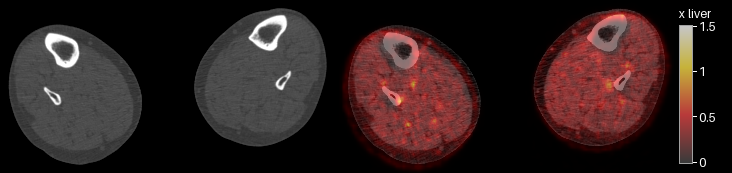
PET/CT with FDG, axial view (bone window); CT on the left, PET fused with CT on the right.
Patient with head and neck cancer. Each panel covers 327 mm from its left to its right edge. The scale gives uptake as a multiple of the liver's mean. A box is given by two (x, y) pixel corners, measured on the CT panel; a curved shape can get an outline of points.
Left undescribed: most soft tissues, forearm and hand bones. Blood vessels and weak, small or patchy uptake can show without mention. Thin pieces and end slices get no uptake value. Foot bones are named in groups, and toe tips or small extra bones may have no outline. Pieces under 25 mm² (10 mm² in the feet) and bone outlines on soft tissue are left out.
The slice passes through the lower legs.
The left fibula is at (275, 71)-(290, 90). The right fibula is at (43, 87)-(61, 105). The left tibia is at (248, 14)-(287, 51), mean uptake 0.1 times the liver's. Right tibia (44, 32)-(79, 69): mean uptake 0.1 times the liver's.